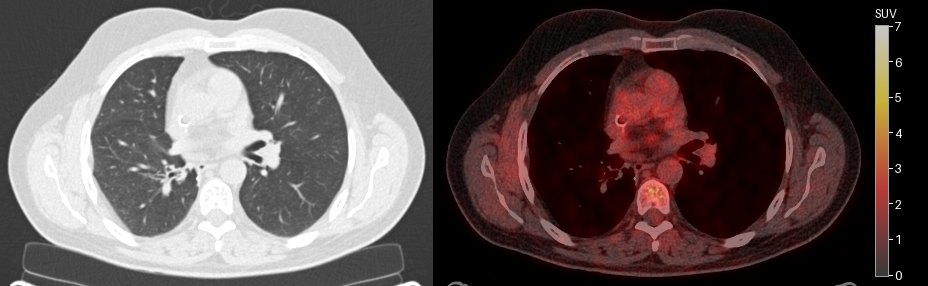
PET/CT with FDG, axial slice (lung window); left: CT; right: fused PET/CT.
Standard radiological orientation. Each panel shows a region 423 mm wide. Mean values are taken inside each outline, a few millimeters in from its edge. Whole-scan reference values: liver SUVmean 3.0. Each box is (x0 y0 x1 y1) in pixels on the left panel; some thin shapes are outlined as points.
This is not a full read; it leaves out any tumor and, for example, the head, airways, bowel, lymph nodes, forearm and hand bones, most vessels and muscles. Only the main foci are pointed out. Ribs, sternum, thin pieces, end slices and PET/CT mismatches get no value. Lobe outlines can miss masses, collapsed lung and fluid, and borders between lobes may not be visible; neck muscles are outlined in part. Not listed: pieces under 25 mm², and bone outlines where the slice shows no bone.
Chest.
Left lower lobe, (239 158 345 236), SUVmean 0.5, well below the liver. The right lower lobe is at (90 120 197 236), SUVmean 0.5, well below the liver. Right middle lobe (93 58 172 150): SUVmean 0.4, well below the liver. Left upper lobe (209 51 348 170): SUVmean 0.4, well below the liver. Right upper lobe at (153 57 183 76). The aorta is at (181 92 212 119) and (219 158 246 183), SUVmean 2.0, below the liver. The main pulmonary artery is at (210 72 240 113), SUVmean 1.9, below the liver. The pulmonary artery is at (267 149 278 165). Left deep back muscles, (224 232 261 257), SUVmean 1.1. Right deep back muscles, (173 232 212 254), SUVmean 0.9. Left scapula: outline 382,148 387,151 387,162 374,172 369,196 349,216 350,211 362,202 368,191 371,171. Right scapula at outline 48,156 56,170 62,192 69,205 84,219 84,222 76,217 63,202 57,181 46,174 44,164. Sternum: (204 38 240 51). Vertebrae (parts of two levels), (199 180 231 214) and (198 221 234 237) and (215 241 220 250), SUVmean 2.6. Right ribs at outline 144,51 148,52 149,56 142,57 128,65 112,81 107,90 101,94 102,88 122,64 and (81 123 89 165) and (82 166 95 202) and (105 220 137 245). Left ribs at (293 49 329 83) and (349 131 354 171) and (330 191 346 220) and (285 232 315 247).